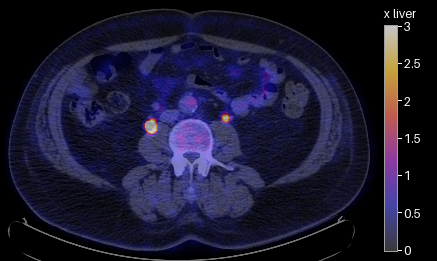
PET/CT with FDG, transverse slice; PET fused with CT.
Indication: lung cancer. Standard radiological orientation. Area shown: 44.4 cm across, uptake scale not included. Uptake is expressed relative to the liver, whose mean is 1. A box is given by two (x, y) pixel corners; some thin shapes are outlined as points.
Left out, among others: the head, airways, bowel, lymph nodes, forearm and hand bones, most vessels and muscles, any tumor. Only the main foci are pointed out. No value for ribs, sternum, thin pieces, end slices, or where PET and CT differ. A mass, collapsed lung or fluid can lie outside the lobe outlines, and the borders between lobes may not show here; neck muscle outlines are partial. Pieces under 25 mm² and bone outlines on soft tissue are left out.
Abdomen.
| Structure | Location | Uptake |
|---|---|---|
| aorta | (179, 95)-(197, 113) | mean uptake 0.8 times the liver's |
| inferior vena cava | (160, 109)-(178, 122) | - |
| left deep back muscles | (197, 173)-(249, 215) | mean uptake 0.3 times the liver's |
| right deep back muscles | (132, 174)-(185, 216) | mean uptake 0.3 times the liver's |
| left psoas | (212, 122)-(238, 159) | mean uptake 0.3 times the liver's |
| right psoas | (141, 124)-(167, 162) | mean uptake 0.3 times the liver's |
| vertebrae (parts of two levels) | (169, 120)-(232, 175) and (180, 162)-(185, 170) and (198, 165)-(201, 170) | mean uptake 0.8 times the liver's |
There is increased uptake outside the named organs at (222, 115)-(228, 121) (peak over 3 x liver, where the scale ends). Uptake is also increased at (145, 119)-(156, 133) (peak over 3 x liver, where the scale ends).